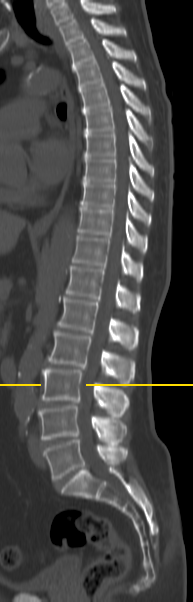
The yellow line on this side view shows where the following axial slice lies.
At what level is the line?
The line crosses the L3 vertebral body.
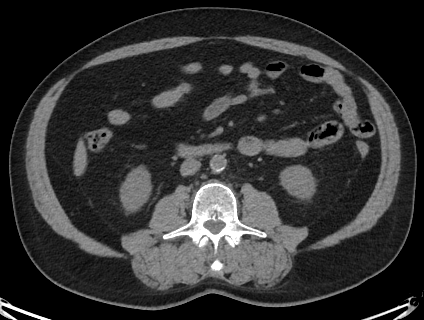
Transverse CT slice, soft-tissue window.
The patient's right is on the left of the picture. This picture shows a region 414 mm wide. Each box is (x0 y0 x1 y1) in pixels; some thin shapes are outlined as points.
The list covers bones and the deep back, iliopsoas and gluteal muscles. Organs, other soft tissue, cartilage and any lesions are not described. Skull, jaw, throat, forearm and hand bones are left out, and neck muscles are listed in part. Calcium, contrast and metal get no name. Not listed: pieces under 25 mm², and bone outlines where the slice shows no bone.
On this slice:
Part of L2: (212 261 221 269) and (200 238 206 245) and (226 237 232 245)
L3 vertebra: outline 209,184 228,188 236,203 238,221 265,235 243,233 238,243 227,234 221,235 216,243 206,234 196,243 187,234 164,238 190,222 195,196
Left deep back muscles: (223 239 286 283)
Right deep back muscles: (137 240 210 285)
Left psoas: (242 186 277 228)
Right psoas: (151 187 187 231)